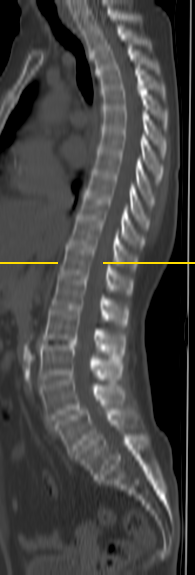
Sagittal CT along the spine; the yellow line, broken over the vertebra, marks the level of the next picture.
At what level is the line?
The slice is at T12.
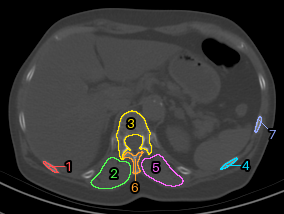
Axial CT, bone window.
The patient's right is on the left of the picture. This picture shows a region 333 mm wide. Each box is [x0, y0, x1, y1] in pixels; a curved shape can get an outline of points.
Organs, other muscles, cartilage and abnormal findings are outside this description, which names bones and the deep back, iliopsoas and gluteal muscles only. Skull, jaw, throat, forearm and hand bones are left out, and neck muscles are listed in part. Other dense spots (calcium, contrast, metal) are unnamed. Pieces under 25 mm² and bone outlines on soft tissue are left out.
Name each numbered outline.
1: right 10th rib
2: right deep back muscles
3: T12 vertebra
4: left 10th rib
5: left deep back muscles
6: T11 vertebra
7: left 9th rib
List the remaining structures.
Left 8th rib: [259, 75, 265, 89]
Left 11th rib: [177, 167, 190, 173]
Left 12th rib: [152, 138, 159, 146]
Right 8th rib: [26, 65, 34, 81]
Right 9th rib: [19, 112, 24, 130]
Right 11th rib: [82, 170, 93, 177]
Right 12th rib: [111, 137, 118, 149]